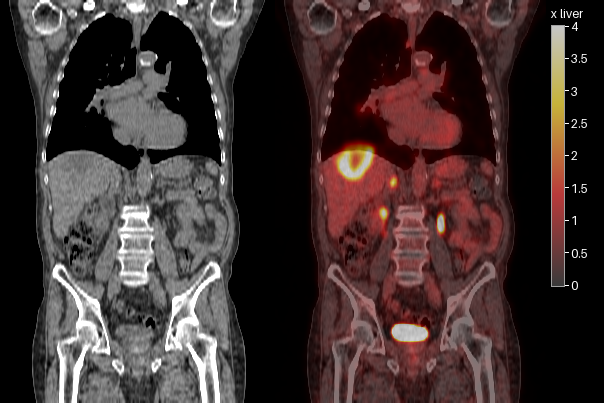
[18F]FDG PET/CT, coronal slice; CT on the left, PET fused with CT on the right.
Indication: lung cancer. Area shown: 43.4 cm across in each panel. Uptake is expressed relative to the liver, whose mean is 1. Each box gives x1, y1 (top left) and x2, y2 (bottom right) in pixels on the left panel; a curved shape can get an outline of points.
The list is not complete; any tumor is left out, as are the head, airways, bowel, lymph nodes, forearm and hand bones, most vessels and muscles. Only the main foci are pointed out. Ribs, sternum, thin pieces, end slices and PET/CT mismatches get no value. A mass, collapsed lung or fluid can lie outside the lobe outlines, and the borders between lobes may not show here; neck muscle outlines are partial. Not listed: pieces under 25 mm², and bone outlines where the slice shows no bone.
The plane lies in the middle of the trunk.
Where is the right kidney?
At x1=95 y1=212 x2=107 y2=230.
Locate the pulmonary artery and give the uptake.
At x1=97 y1=81 x2=141 y2=99 and x1=144 y1=72 x2=159 y2=86; about 0.9 x liver.
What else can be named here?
Right scapula: x1=68 y1=9 x2=74 y2=15
Left ribs: x1=168 y1=12 x2=175 y2=15 and x1=187 y1=25 x2=190 y2=30 and x1=198 y1=41 x2=201 y2=46 and x1=203 y1=56 x2=206 y2=65 and x1=207 y1=75 x2=211 y2=83 and x1=212 y1=97 x2=216 y2=102 and x1=215 y1=112 x2=219 y2=118 and x1=218 y1=128 x2=222 y2=140 and x1=220 y1=153 x2=224 y2=161 and x1=220 y1=175 x2=223 y2=183
Left clavicle: x1=177 y1=0 x2=186 y2=5
Vertebrae (parts of six levels): x1=124 y1=0 x2=145 y2=8 and x1=131 y1=9 x2=140 y2=11 and x1=125 y1=206 x2=133 y2=208 and x1=120 y1=212 x2=152 y2=230 and x1=119 y1=234 x2=152 y2=252 and x1=118 y1=256 x2=151 y2=277; about 0.6 x liver
Upper lobe of the left lung: x1=141 y1=12 x2=218 y2=140; about 0.2 x liver
Upper lobe of the right lung: x1=59 y1=16 x2=130 y2=96; about 0.2 x liver
Left adrenal: x1=157 y1=181 x2=161 y2=186
Left humerus: x1=211 y1=0 x2=236 y2=27; about 0.2 x liver
Right humerus: x1=32 y1=0 x2=61 y2=33; about 0.2 x liver
Liver: x1=49 y1=156 x2=115 y2=236; here 1.0 times the whole liver's mean
Left iliopsoas muscle: outline 154,222 158,222 159,227 162,228 165,234 167,243 173,253 176,277 179,281 184,281 185,278 192,278 196,272 202,269 202,274 196,283 193,283 189,290 186,290 181,296 171,296 168,293 165,278 157,261; about 0.3 x liver
Right clavicle: x1=84 y1=0 x2=93 y2=8
Left gluteus medius: x1=211 y1=278 x2=225 y2=327; about 0.3 x liver
Left atrium: x1=110 y1=97 x2=155 y2=136; about 0.8 x liver
Right iliac vein: x1=108 y1=269 x2=117 y2=299
Left femur: x1=176 y1=325 x2=219 y2=402; about 0.2 x liver
Right ischiopubic ramus and ischium: x1=112 y1=359 x2=123 y2=374
Heart muscle: outline 158,109 172,109 173,112 177,112 177,115 184,119 187,128 184,143 180,143 179,146 170,146 169,149 161,149 160,146 148,146 146,137 153,137 153,140 159,141 160,144 167,144 168,141 175,140 179,130 177,122 173,121 172,118 163,118 162,115 157,115; about 0.9 x liver
Right ribs: x1=95 y1=12 x2=104 y2=18 and x1=80 y1=25 x2=86 y2=30 and x1=62 y1=59 x2=67 y2=65 and x1=58 y1=75 x2=63 y2=80 and x1=53 y1=91 x2=58 y2=96 and x1=50 y1=106 x2=55 y2=115 and x1=45 y1=125 x2=50 y2=136 and x1=42 y1=153 x2=45 y2=161 and x1=45 y1=175 x2=47 y2=183
Right gluteus medius: x1=47 y1=281 x2=61 y2=343; about 0.3 x liver
Right gluteus minimus: x1=60 y1=287 x2=77 y2=333; about 0.4 x liver
Spleen: x1=206 y1=162 x2=217 y2=174
Right iliopsoas muscle: outline 114,225 116,249 113,265 107,280 104,281 101,296 99,299 94,299 93,296 88,296 84,290 81,290 81,287 77,286 75,281 87,281 88,284 95,283 97,262 105,249 105,244; about 0.4 x liver
IVC: x1=111 y1=169 x2=119 y2=190 and x1=119 y1=137 x2=129 y2=146
Left gluteus minimus: x1=196 y1=287 x2=213 y2=330; about 0.3 x liver
Right atrium: x1=114 y1=128 x2=125 y2=140
Right femur: x1=57 y1=325 x2=98 y2=402; about 0.3 x liver
Aorta: x1=136 y1=156 x2=151 y2=196 and x1=141 y1=53 x2=154 y2=65; about 0.8 x liver
Left ventricle: x1=149 y1=116 x2=178 y2=143; about 1.0 x liver
Right iliac bone and acetabulum: outline 54,266 63,266 72,283 76,287 80,287 81,291 84,291 89,297 93,297 98,303 99,315 107,337 109,352 95,352 96,337 93,331 81,330 80,327 77,327 79,309 76,305 75,297 67,286 64,286 56,277 53,277; about 0.4 x liver
Pancreas: x1=168 y1=181 x2=190 y2=186
Sacrum: x1=125 y1=281 x2=144 y2=286
Left ischiopubic ramus and ischium: x1=151 y1=359 x2=160 y2=371
Bladder: x1=116 y1=325 x2=152 y2=340; peak above the display maximum of 4 x liver
Stomach with its contents: x1=156 y1=156 x2=192 y2=177; about 1.0 x liver
Lower lobe of the left lung: x1=149 y1=128 x2=219 y2=161; about 0.2 x liver
Middle lobe of the right lung: x1=76 y1=94 x2=92 y2=102
Left iliac vein: x1=148 y1=272 x2=165 y2=305; about 0.8 x liver
Lower lobe of the right lung: x1=46 y1=97 x2=138 y2=168; about 0.3 x liver
Left iliac bone and acetabulum: outline 209,262 217,262 219,277 209,280 202,287 200,293 197,294 193,309 197,324 191,324 190,327 182,327 178,331 180,349 166,349 166,337 172,315 172,300 174,297 179,297 180,294 185,294 193,284 197,283 199,278 203,277; about 0.3 x liver
Increased uptake in or close to the right kidney lies at x1=104 y1=206 x2=112 y2=221; peak above the display maximum of 4 x liver.
Increased uptake in the lower chest or upper abdomen, right of the midline covers x1=61 y1=144 x2=99 y2=180 (peak above the display maximum of 4 x liver).
Further areas of uptake in the abdomen or pelvis: x1=162 y1=212 x2=169 y2=233 and x1=115 y1=178 x2=121 y2=186; brightest of these: peak above the display maximum of 4 x liver.